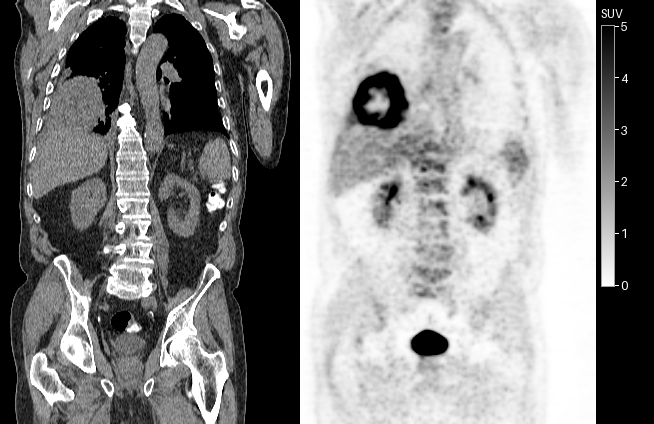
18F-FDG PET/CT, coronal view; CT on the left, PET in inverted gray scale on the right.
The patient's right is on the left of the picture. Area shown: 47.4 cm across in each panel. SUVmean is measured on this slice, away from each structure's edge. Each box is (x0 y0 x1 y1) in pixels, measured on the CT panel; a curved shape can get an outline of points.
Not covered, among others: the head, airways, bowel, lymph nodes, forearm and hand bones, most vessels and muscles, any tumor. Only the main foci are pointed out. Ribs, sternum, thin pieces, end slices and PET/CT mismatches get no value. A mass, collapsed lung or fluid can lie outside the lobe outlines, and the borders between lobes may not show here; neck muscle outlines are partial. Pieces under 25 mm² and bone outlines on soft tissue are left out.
The plane lies in the middle of the trunk.
Urinary bladder (113 334 144 354): peak above SUV 5, the top of the scale. The left kidney is at (158 173 199 235), SUVmean 2.5. Right kidney, (70 176 105 230), SUVmean 2.6. Liver, (31 129 106 198), SUVmean 1.9. Left lower lobe (164 90 227 136) and (156 69 160 78): SUVmean 0.4. Right lower lobe outline 118,60 124,60 122,82 120,83 116,108 110,112 108,109 112,101 96,73 89,68 78,68 72,72 69,66 81,64 82,62 110,64 and outline 109,116 109,127 105,134 101,134 100,132 94,132 96,129 104,125 105,122 109,119: SUVmean 0.9. Left upper lobe, (153 15 216 110), SUVmean 0.4. The right upper lobe is at (65 17 126 67), SUVmean 0.5. Spleen (198 139 230 179): SUVmean 2.1. Stomach at (169 144 172 147). Aorta (135 34 166 153): SUVmean 1.4. The left iliac vein is at (142 296 157 309), SUVmean 1.2. Pulmonary artery at (161 64 177 78). Left gluteus medius, (207 280 228 344), SUVmean 0.8. Right gluteus medius, (26 266 61 355), SUVmean 0.8. Left gluteus minimus, (194 296 214 348), SUVmean 0.8. The right gluteus minimus is at outline 64,298 68,298 70,304 69,320 55,348 43,352 59,324, SUVmean 1.0. Left psoas, (151 201 167 279), SUVmean 0.8. Left iliopsoas, outline 200,276 196,292 186,297 176,307 168,309 170,298 182,287 192,287, SUVmean 0.6. Right iliacus: (73 274 89 292). The right psoas is at (104 197 113 224). The left ilium and acetabulum are at outline 207,263 210,263 218,270 219,277 211,281 197,300 192,315 192,324 196,328 196,335 189,339 187,337 186,339 179,339 169,348 167,346 167,354 169,354 169,351 176,363 161,367 161,345 167,317 170,311 197,292, SUVmean 0.8. Left inferior pubic (ischiopubic) ramus and ischium (143 379 152 395): SUVmean 0.7. Right ilium and acetabulum (53 255 94 372): SUVmean 0.8. Right inferior pubic (ischiopubic) ramus and ischium (101 379 113 395): SUVmean 0.6. Sacrum, (106 280 145 297), SUVmean 1.9. The left femur is at (170 336 227 423), SUVmean 0.4. Right femur (30 353 73 406) and (60 341 78 361): SUVmean 0.5. The left humerus is at (256 69 271 110), SUVmean 0.4. Left scapula outline 204,9 210,9 215,13 227,13 229,9 233,9 235,11 235,22 245,28 243,35 239,38 229,37 229,30 225,21 205,12 and (241 0 259 8): SUVmean 1.0. The right scapula is at (49 0 89 31), SUVmean 1.1. The vertebrae (parts of 14 levels) are at (125 0 161 10) and (128 8 150 25) and (130 24 148 38) and (131 38 143 48) and (120 105 129 110) and (118 109 133 123) and (117 122 138 136) and (117 137 144 155) and (116 156 148 173) and (116 176 149 194) and (117 199 150 219) and (132 220 150 239) and (116 221 124 232) and (123 242 152 262) and (104 244 125 254) and (110 265 150 288), SUVmean 2.4. The right ribs are at (113 6 125 10) and (87 11 101 23) and (71 34 77 40) and (59 49 65 59) and (51 66 58 78) and (45 83 52 93) and (43 98 49 110) and (36 118 41 132) and (29 146 34 160) and (27 184 31 196) and (33 214 39 222). The left ribs are at (165 0 183 10) and (151 8 157 16) and (192 23 201 29) and (207 43 213 52) and (214 64 219 74) and (215 81 220 91) and (218 98 224 108) and (223 116 228 130) and (231 141 236 155) and (233 167 237 179) and (226 199 232 207) and (219 221 225 230).
Increased uptake in or close to the left kidney lies at (168 178 175 187), (178 216 181 220) and (187 193 192 202); highest among them: peak above SUV 5, the top of the scale. Increased uptake in or close to the right kidney lies at (84 186 87 188) and (85 184 97 203); brightest of these: peak above SUV 5, the top of the scale.
An area of increased uptake lies in the chest, right of the midline, next to the right lower lobe, covering (47 69 108 128); peak above SUV 5, the top of the scale. There is a focus of increased uptake in the chest, near the midline (peak SUV 2.9 in this picture), at (126 84 128 87).